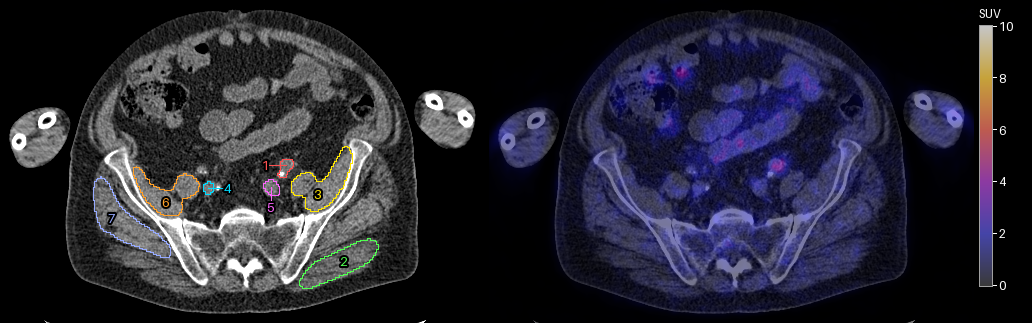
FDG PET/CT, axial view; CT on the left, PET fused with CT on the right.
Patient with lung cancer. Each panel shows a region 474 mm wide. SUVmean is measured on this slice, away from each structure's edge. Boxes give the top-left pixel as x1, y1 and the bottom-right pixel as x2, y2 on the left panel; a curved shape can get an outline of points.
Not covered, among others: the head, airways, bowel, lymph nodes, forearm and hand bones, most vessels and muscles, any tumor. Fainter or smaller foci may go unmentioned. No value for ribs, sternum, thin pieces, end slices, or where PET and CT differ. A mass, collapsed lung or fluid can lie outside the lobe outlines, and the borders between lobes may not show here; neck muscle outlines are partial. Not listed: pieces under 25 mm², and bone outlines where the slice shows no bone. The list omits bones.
The slice passes through the pelvis.
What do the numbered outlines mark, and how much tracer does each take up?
1: left iliac artery
2: left gluteus maximus, SUVmean 0.9
3: left iliopsoas, SUVmean 1.0
4: right iliac vein
5: left iliac vein
6: right iliopsoas, SUVmean 0.8
7: right gluteus medius, SUVmean 0.8
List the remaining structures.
Right iliac artery: x1=197 y1=166 x2=206 y2=172
Left deep back muscles: x1=253 y1=273 x2=276 y2=289; SUVmean 1.0
Right deep back muscles: x1=213 y1=270 x2=239 y2=291; SUVmean 0.7
Right gluteus maximus: x1=108 y1=247 x2=192 y2=292; SUVmean 0.6
Left gluteus medius: outline 376,161 386,166 392,178 395,195 389,211 375,225 356,232 326,251 317,252 317,243 328,226 355,206 367,191; SUVmean 0.9
Left gluteus minimus: x1=359 y1=173 x2=364 y2=185
Right gluteus minimus: outline 110,172 115,173 122,188 144,215 131,211 120,200 114,189